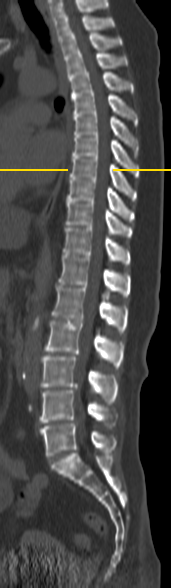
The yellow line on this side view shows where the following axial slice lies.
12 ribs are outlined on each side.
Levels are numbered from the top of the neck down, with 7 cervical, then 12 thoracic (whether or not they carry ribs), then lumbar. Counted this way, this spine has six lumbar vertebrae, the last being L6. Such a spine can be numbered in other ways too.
The slice is at T9.
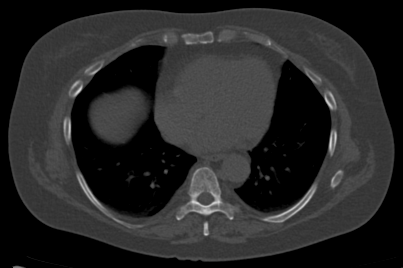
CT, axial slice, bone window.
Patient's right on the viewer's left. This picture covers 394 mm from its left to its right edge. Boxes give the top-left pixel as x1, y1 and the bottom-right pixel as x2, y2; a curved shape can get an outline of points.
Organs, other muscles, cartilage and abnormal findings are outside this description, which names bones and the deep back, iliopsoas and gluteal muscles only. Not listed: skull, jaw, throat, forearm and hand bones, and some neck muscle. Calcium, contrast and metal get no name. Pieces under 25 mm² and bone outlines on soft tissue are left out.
Part of T8 at x1=203 y1=221 x2=207 y2=234. T9: x1=176 y1=167 x2=235 y2=219. The left rib 5 is at x1=265 y1=39 x2=284 y2=52. Left rib 6 at x1=305 y1=69 x2=321 y2=83. Left rib 7: x1=325 y1=92 x2=336 y2=109. Left rib 8 at x1=328 y1=130 x2=335 y2=155. Left rib 9: outline 313,186 315,189 309,200 287,219 282,222 268,222 260,219 286,212 295,206. Right rib 6 at x1=85 y1=61 x2=102 y2=74. Right rib 7: x1=70 y1=81 x2=81 y2=97. Right rib 8 at x1=63 y1=118 x2=70 y2=145. Right rib 9: outline 77,173 82,176 93,197 117,220 134,226 142,226 130,228 97,208 83,191. Sternum: x1=183 y1=32 x2=214 y2=43. Left scapula: x1=331 y1=171 x2=342 y2=186. The left paraspinal muscles are at x1=211 y1=215 x2=255 y2=235. Right paraspinal muscles at x1=157 y1=215 x2=201 y2=237.